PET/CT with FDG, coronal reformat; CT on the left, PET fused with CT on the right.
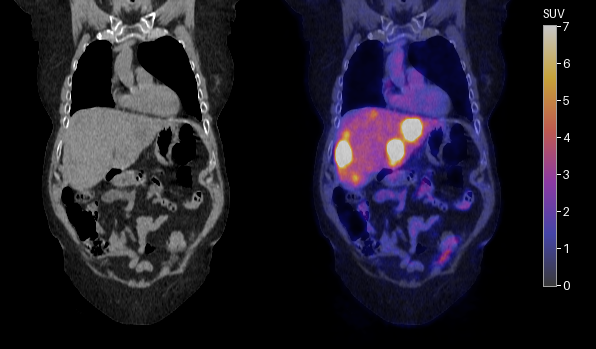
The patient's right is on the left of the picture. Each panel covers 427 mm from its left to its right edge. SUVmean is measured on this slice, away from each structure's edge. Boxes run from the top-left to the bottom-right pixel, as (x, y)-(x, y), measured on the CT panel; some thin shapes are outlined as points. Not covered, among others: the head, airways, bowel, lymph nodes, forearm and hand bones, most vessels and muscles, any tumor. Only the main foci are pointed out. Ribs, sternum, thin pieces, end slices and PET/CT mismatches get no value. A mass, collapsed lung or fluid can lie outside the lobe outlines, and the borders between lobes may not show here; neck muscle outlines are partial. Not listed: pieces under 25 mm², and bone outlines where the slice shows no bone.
The plane lies in the front part of the trunk.
Outlined structures:
- Liver: (61, 107)-(172, 190) and (138, 116)-(145, 117); mean SUV 3.0
- Middle lobe of the right lung: (70, 75)-(113, 113); mean SUV 0.4
- Upper lobe of the left lung: (138, 37)-(201, 118); mean SUV 0.6
- Upper lobe of the right lung: (73, 40)-(109, 76); mean SUV 0.4
- Stomach with its contents: (155, 121)-(177, 164) and (112, 172)-(144, 185); mean SUV 1.2
- Heart muscle: (144, 84)-(179, 117); mean SUV 1.7
- Right atrium: (110, 77)-(126, 106); mean SUV 1.9
- Left ventricle: (152, 88)-(175, 113); mean SUV 1.8
- Right ventricle: (126, 79)-(153, 115); mean SUV 2.1
- Aorta: (114, 47)-(133, 87); mean SUV 1.9
- Pulmonary artery: (134, 67)-(151, 80); mean SUV 2.0
- Left clavicle: (142, 14)-(154, 29); mean SUV 0.8
- Right clavicle: (110, 18)-(119, 31)
- Sternum: (115, 25)-(148, 41)
- Right ribs: (84, 44)-(87, 48) and (73, 61)-(76, 69) and (68, 77)-(70, 85) and (66, 91)-(70, 99) and (65, 103)-(69, 113) and (63, 118)-(67, 127) and (56, 142)-(60, 159)
- Left ribs: (179, 42)-(183, 46) and (190, 61)-(193, 69) and (195, 75)-(199, 85) and (198, 89)-(201, 99) and (200, 103)-(206, 111) and (204, 121)-(208, 132)
There is increased uptake at (115, 118)-(151, 166), (63, 132)-(81, 171) and (81, 175)-(86, 181) (highest among them: peak above the display maximum of SUV 7).